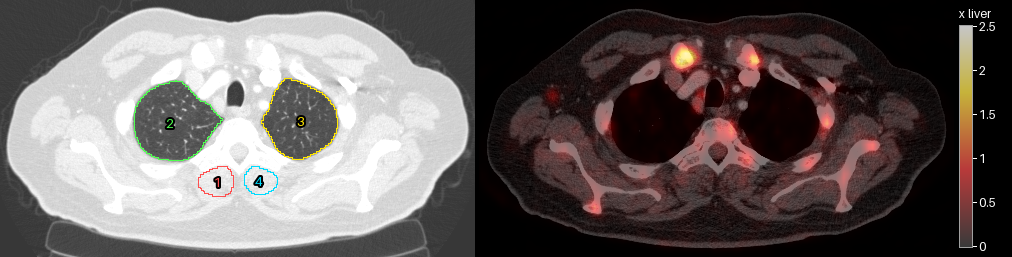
[18F]FDG PET/CT, transverse slice (lung window); left: CT; right: fused PET/CT.
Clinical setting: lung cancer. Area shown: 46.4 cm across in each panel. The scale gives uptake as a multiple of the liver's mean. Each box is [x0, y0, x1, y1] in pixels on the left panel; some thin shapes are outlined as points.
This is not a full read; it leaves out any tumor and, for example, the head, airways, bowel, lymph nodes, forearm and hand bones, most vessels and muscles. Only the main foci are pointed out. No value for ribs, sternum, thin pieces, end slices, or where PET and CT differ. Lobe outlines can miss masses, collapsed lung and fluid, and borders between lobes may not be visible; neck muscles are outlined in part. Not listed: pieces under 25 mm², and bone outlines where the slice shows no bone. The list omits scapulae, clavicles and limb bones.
Chest.
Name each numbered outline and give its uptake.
1: right paraspinal muscles, about 0.2 x liver
2: upper lobe of the right lung, about 0.1 x liver
3: upper lobe of the left lung, about 0.1 x liver
4: left paraspinal muscles, about 0.2 x liver
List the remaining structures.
Sternum: [213, 40, 222, 51]
Vertebrae (parts of two levels): [220, 118, 256, 140] and [200, 143, 234, 170] and [243, 143, 279, 170]; about 0.5 x liver
Right ribs: [151, 63, 179, 83] and [117, 103, 133, 133] and [190, 137, 222, 164] and [143, 164, 180, 177]
Left ribs: [291, 64, 320, 88] and [338, 106, 354, 128] and [256, 139, 290, 164] and [312, 154, 340, 171]
Focal uptake in the chest, right of the midline, at [196, 49, 215, 66]: up to 2.1 x liver.